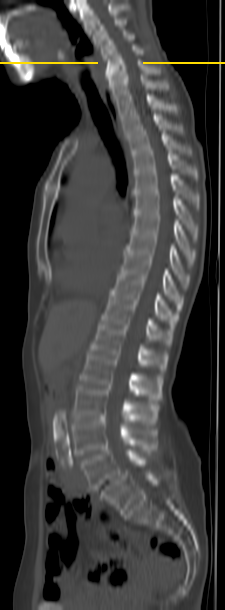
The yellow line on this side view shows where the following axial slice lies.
The slice is at C5.
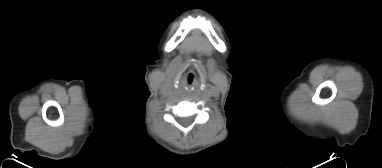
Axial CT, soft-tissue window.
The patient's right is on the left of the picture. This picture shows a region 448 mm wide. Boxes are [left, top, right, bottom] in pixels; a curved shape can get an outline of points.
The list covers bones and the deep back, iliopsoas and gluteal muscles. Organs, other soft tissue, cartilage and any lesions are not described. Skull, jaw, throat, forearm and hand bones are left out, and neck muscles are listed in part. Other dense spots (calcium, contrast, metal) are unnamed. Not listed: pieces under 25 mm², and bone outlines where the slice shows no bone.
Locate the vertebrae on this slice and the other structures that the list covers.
[{"structure": "C5", "location": "[166, 101, 208, 122]"}, {"structure": "part of C6", "location": "[164, 114, 193, 132]"}, {"structure": "left humerus", "location": "[313, 81, 336, 104]"}, {"structure": "right humerus", "location": "[42, 100, 63, 126]"}, {"structure": "left paraspinal muscles (part)", "location": "[195, 128, 205, 138]"}]